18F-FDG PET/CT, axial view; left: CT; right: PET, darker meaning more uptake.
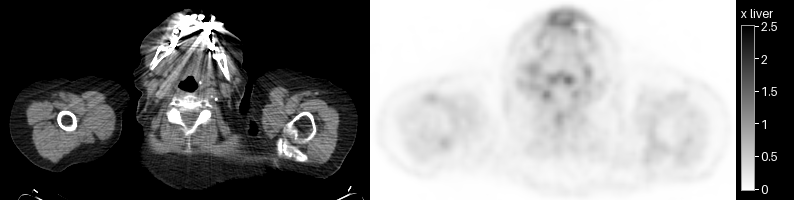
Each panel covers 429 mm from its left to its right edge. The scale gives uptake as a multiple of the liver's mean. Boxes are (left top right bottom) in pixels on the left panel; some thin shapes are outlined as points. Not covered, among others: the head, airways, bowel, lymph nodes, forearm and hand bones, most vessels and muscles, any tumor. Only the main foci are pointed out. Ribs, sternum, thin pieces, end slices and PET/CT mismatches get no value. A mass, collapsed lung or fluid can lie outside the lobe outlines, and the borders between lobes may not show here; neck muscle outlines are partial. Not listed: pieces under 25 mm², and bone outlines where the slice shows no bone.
Level of the middle cervical spine.
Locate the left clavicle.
At (279 141 282 151).
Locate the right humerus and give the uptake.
At (57 110 76 130); mean uptake 0.3 times the liver's.
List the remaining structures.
Right deep back muscles (part): (163 130 181 147)
Cervical vertebrae (parts of two levels): (170 95 210 108) and outline 172,109 178,112 180,119 189,131 201,112 207,110 210,113 205,123 200,123 190,134 186,135 185,129 180,123 169,121 167,113
Left deep back muscles (part): (194 129 212 149); mean uptake 0.3 times the liver's
Left humerus: (288 112 315 141); mean uptake 0.2 times the liver's
Left scapula: (283 138 305 160)